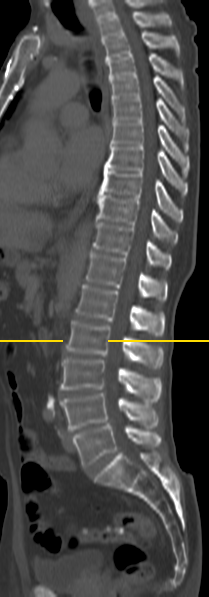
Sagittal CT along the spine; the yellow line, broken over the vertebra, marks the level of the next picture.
Level: L2.
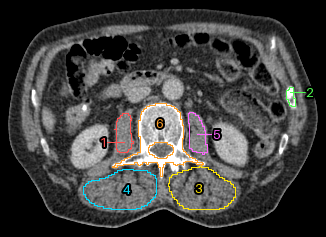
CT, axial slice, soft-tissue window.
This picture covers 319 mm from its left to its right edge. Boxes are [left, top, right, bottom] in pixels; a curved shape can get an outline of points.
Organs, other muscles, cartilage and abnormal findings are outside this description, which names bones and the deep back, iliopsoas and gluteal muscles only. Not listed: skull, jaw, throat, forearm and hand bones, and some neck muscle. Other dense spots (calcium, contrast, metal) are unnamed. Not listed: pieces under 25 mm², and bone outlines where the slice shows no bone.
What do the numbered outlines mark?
1: right psoas
2: left 10th rib
3: left deep back muscles
4: right deep back muscles
5: left psoas
6: L2 vertebra
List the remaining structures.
Left 11th rib: [280, 133, 287, 152]
Right 10th rib: [32, 90, 34, 103]
Right 11th rib: [42, 138, 47, 152]